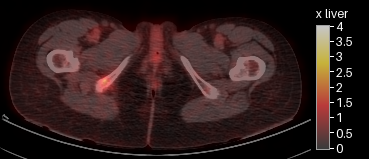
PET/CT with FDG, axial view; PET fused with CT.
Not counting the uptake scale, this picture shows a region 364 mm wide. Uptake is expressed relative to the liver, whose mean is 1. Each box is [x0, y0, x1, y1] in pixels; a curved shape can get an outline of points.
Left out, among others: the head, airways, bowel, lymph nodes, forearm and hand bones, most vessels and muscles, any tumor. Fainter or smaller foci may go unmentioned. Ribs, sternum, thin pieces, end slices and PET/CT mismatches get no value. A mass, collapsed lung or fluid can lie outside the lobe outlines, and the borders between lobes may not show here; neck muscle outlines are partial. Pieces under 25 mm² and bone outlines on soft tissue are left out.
The slice passes through the pelvis.
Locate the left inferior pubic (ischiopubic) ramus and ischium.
Outline 181,56 188,61 200,78 218,91 216,98 209,99 203,94 183,65.
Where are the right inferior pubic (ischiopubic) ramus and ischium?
Outline 128,56 127,63 113,81 104,90 97,92 95,90 96,82 110,74.
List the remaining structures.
Right femur: [46, 49, 78, 72]; mean uptake 0.5 times the liver's
Left gluteus maximus: [183, 93, 247, 122]; mean uptake 0.3 times the liver's
Right gluteus maximus: [61, 89, 117, 117]; mean uptake 0.3 times the liver's
Left femur: [230, 56, 265, 80]; mean uptake 0.4 times the liver's